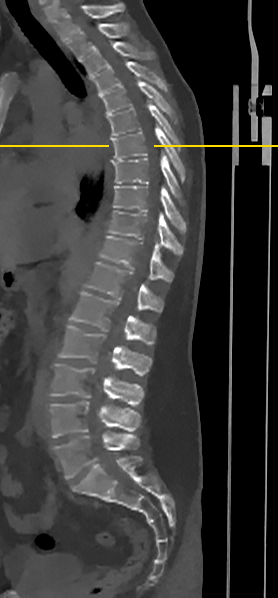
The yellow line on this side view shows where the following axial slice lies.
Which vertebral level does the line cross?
Level: T7.
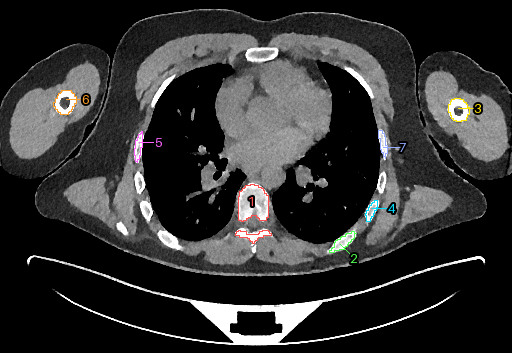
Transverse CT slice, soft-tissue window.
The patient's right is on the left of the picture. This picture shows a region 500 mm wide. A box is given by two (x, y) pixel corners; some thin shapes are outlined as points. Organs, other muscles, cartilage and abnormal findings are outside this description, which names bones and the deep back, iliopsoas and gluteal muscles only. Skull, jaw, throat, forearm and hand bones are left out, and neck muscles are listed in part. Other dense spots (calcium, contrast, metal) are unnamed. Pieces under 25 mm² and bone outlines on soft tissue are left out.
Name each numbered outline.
1: T7
2: left rib 7
3: left humerus
4: left rib 6
5: right rib 4
6: right humerus
7: left rib 4
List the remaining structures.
Left rib 3: (345, 68)-(371, 96)
Left rib 5: (377, 171)-(385, 192)
Right rib 3: (152, 74)-(174, 105)
Right rib 5: (135, 173)-(143, 192)
Right rib 6: (140, 200)-(151, 219)
Right rib 7: (158, 231)-(180, 249)
Sternum: (245, 47)-(278, 61)
Right scapula: (118, 224)-(125, 232)
Left paraspinal muscles: (258, 237)-(297, 258)
Right paraspinal muscles: (212, 237)-(250, 256)